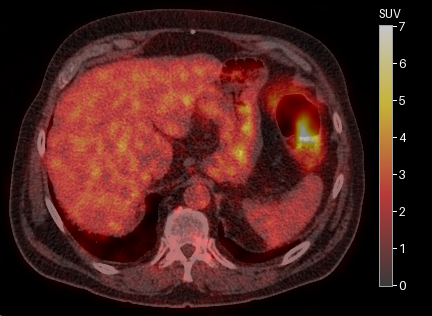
PET/CT with FDG, transverse slice; PET fused with CT.
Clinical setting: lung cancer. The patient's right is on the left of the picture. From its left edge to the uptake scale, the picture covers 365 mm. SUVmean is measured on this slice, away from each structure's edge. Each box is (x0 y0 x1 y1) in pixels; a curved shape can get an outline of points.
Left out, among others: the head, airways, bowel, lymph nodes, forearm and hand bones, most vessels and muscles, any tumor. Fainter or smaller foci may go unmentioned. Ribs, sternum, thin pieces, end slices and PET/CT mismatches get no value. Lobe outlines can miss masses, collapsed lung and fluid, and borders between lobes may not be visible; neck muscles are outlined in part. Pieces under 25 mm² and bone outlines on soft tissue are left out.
Level of the lung bases and upper abdomen.
Liver, (47 53 222 232), SUVmean 2.6. Left lower lobe at outline 219,224 222,234 246,252 266,253 291,246 271,259 244,262 221,243. Right lower lobe, outline 152,193 160,196 155,207 155,240 145,254 131,262 99,259 76,240 64,222 90,233 120,238 131,233 143,220 146,198 and (58 209 63 215), SUVmean 0.7, well below the liver. Spleen (241 173 322 246): SUVmean 1.9, below the liver. The stomach is at (198 58 266 183), SUVmean 2.4; in or next to it: peak SUV 5.0 in this picture. The aorta is at (184 184 209 208), SUVmean 2.1, below the liver. The inferior vena cava is at (147 159 155 172). Left deep back muscles (193 264 251 289): SUVmean 0.9. Right deep back muscles (124 264 182 289): SUVmean 1.0. Vertebrae (parts of two levels): (159 207 217 266) and (183 261 192 279). The right ribs are at (59 73 68 88) and (38 132 45 155) and (47 199 65 232) and (154 239 167 261) and (93 264 118 274). Left ribs at (333 113 340 132) and (332 175 342 197) and (207 240 234 266) and (280 243 308 265).
There is a focus of increased uptake in the lower chest or upper abdomen, left of the midline (peak above SUV 7, the top of the scale), at (296 117 318 149).